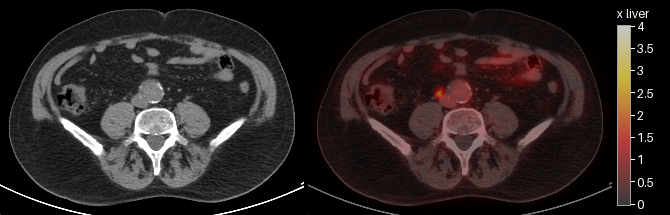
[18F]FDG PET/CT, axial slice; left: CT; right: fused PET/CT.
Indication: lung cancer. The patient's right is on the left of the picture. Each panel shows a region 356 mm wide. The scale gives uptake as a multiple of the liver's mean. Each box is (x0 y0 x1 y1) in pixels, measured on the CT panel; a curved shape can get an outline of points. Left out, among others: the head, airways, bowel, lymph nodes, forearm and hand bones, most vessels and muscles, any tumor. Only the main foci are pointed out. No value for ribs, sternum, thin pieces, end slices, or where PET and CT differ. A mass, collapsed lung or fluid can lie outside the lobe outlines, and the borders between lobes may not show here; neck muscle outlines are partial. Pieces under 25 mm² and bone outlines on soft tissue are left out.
Lower abdomen, at the iliac crests.
Outlined structures:
Aorta: (143 80 163 102); about 0.8 x liver
IVC: (132 94 147 107)
Left paraspinal muscles: (164 147 209 185); about 0.2 x liver
Right paraspinal muscles: (102 149 151 187); about 0.3 x liver
Left psoas muscle: (177 103 207 135); about 0.3 x liver
Right psoas muscle: (102 103 133 136); about 0.3 x liver
Left iliac bone: outline 240,120 242,120 241,124 225,140 217,145 211,143 224,129
Right iliac bone: outline 61,119 70,122 94,139 101,147 99,153 94,153 65,128
Vertebra: outline 149,109 169,111 173,115 178,134 186,140 185,144 175,140 162,153 156,174 151,158 135,140 125,144 134,134 137,116; about 0.5 x liver